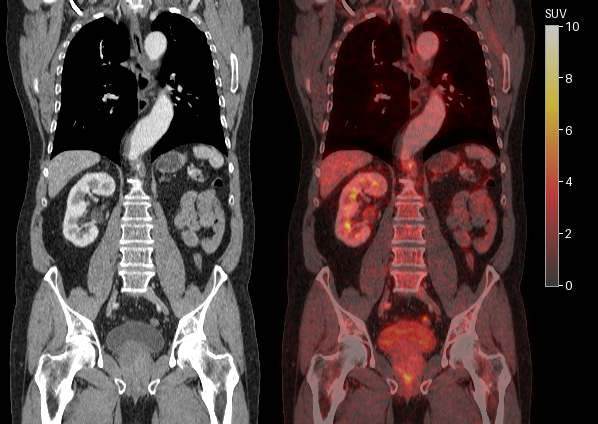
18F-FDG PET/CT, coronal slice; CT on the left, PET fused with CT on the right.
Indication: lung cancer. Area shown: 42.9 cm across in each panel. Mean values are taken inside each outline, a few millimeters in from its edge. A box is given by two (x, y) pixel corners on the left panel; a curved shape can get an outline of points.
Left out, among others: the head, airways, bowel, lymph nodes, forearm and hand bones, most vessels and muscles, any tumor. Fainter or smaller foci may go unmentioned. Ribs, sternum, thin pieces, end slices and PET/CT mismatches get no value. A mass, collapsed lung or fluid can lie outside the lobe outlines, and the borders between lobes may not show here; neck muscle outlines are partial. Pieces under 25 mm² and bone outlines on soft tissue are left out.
The plane lies in the back part of the trunk.
Outlined structures:
Left adrenal gland: (160, 176)-(167, 183)
Urinary bladder: (106, 323)-(163, 354); peak SUV 4.8 in this picture
Right kidney: (63, 173)-(114, 247); SUVmean 3.5
Liver: (48, 150)-(100, 198); SUVmean 2.9
Left lower lobe: (151, 73)-(226, 160) and (159, 68)-(174, 83); SUVmean 0.5
Right lower lobe: (51, 73)-(136, 164); SUVmean 0.6
Right middle lobe: (61, 83)-(73, 95)
Left upper lobe: (151, 13)-(214, 85); SUVmean 0.6
Right upper lobe: (62, 17)-(128, 82); SUVmean 0.7
Pancreas: (190, 171)-(203, 181)
Spleen: (192, 144)-(222, 168)
Stomach: (156, 152)-(186, 172); SUVmean 1.7
Aorta: (128, 92)-(173, 172) and (143, 32)-(165, 61); SUVmean 2.1
Left iliac vein: outline (148, 287) (151, 287) (166, 306) (168, 314) (164, 314) (159, 306) (151, 301) (145, 292); SUVmean 1.6
Right iliac vein: (106, 287)-(116, 312)
Portal and splenic vein: (188, 167)-(196, 175)
Left gluteus medius: (214, 283)-(238, 348); SUVmean 1.0
Right gluteus medius: (26, 281)-(52, 361); SUVmean 1.2
Left gluteus minimus: (204, 302)-(222, 352); SUVmean 1.2
Right gluteus minimus: (46, 298)-(66, 352); SUVmean 1.3
Left iliopsoas: outline (155, 206) (158, 206) (161, 210) (167, 234) (170, 236) (180, 259) (183, 292) (186, 293) (192, 285) (202, 289) (209, 278) (212, 280) (210, 292) (206, 297) (194, 309) (181, 316) (176, 314) (173, 309) (158, 277) (154, 254) (155, 240) (152, 234) (152, 227) (155, 222); SUVmean 1.0
Right iliopsoas: outline (115, 208) (117, 210) (118, 235) (113, 279) (98, 309) (91, 318) (86, 318) (79, 310) (73, 309) (68, 305) (60, 287) (66, 296) (74, 289) (89, 290) (89, 270) (92, 259); SUVmean 1.0
Left ilium and acetabulum: outline (215, 265) (220, 266) (225, 274) (225, 279) (210, 298) (204, 313) (202, 331) (205, 339) (203, 342) (190, 340) (184, 344) (175, 353) (175, 359) (177, 360) (178, 358) (180, 365) (176, 363) (173, 367) (170, 367) (169, 360) (178, 323) (184, 315) (201, 304) (211, 292); SUVmean 1.6
Left inferior pubic (ischiopubic) ramus: (148, 379)-(159, 393); SUVmean 1.9
Right ilium and acetabulum: outline (51, 266) (55, 266) (55, 279) (59, 294) (70, 308) (78, 311) (90, 321) (99, 343) (102, 367) (99, 367) (96, 363) (98, 358) (95, 355) (94, 357) (84, 344) (66, 340) (68, 333) (66, 315) (56, 293) (49, 286) (48, 281) (44, 279); SUVmean 1.6
Right inferior pubic (ischiopubic) ramus: (115, 377)-(125, 393)
Left femur: (178, 340)-(237, 423); SUVmean 1.2
Right femur: (35, 340)-(94, 423); SUVmean 1.1
Right humerus: (43, 0)-(55, 3)
Left scapula: (230, 53)-(237, 91); SUVmean 1.6
Right scapula: (34, 81)-(36, 89)
Vertebrae (parts of six levels): (126, 0)-(140, 8) and (125, 180)-(147, 198) and (122, 203)-(150, 219) and (119, 223)-(152, 243) and (119, 248)-(152, 265) and (119, 270)-(153, 290); SUVmean 2.7
Right ribs: (94, 13)-(102, 18) and (71, 24)-(80, 31) and (63, 41)-(67, 46) and (59, 53)-(64, 59) and (56, 66)-(61, 74) and (56, 84)-(60, 93) and (54, 101)-(59, 112) and (51, 122)-(55, 132) and (48, 143)-(52, 153) and (43, 169)-(47, 177) and (42, 197)-(45, 205)
Left ribs: (170, 8)-(179, 12) and (190, 17)-(199, 23) and (205, 32)-(210, 38) and (209, 45)-(215, 52) and (212, 60)-(218, 68) and (215, 79)-(221, 87) and (219, 96)-(224, 106) and (221, 116)-(226, 128) and (225, 137)-(229, 147) and (229, 163)-(232, 172) and (229, 195)-(233, 203)
On PET there is increased uptake at (111, 341)-(117, 342), (124, 330)-(128, 333) and (147, 341)-(150, 342), in or next to the urinary bladder (highest among them: peak SUV 4.8 in this picture). On PET there is increased uptake at (72, 221)-(78, 232), (77, 188)-(85, 198) and (100, 182)-(106, 185), in or next to the right kidney (highest among them: peak SUV 7.0 in this picture).
There is also increased uptake at (131, 373)-(139, 382) (peak SUV 6.1 in this picture), outside the named organs. Uptake is also increased at (151, 317)-(154, 320) (peak SUV 5.8 in this picture).